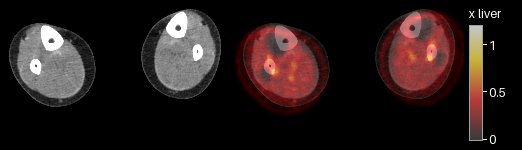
FDG PET/CT, axial view; CT on the left, PET fused with CT on the right.
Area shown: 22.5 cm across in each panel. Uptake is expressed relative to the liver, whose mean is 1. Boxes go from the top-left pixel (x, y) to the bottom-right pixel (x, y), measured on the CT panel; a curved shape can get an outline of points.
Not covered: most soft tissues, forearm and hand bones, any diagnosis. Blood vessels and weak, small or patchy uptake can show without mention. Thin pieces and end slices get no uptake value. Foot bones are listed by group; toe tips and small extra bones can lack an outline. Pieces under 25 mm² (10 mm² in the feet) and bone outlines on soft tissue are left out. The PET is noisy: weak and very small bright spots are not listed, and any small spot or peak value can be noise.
The slice passes through the lower legs.
Left fibula: (192, 44) to (202, 60). The right fibula is at (30, 59) to (40, 74). Left tibia, (166, 12) to (187, 38), mean uptake 0.2 times the liver's. The right tibia is at (40, 25) to (62, 51), mean uptake 0.2 times the liver's.